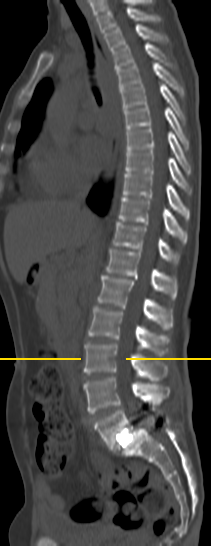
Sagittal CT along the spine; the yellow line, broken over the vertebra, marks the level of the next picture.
Level: L3.
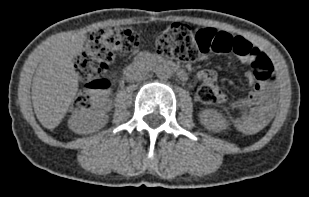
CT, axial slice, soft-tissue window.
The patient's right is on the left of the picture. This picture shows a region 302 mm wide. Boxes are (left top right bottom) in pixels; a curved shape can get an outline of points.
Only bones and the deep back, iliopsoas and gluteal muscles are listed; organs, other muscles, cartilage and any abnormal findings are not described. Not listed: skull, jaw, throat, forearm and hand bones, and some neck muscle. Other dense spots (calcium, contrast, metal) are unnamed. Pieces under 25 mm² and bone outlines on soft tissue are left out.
L3 vertebra: outline 152,82 172,90 175,121 195,138 161,129 155,135 150,154 147,129 115,129 135,115 139,90. Left deep back muscles: (158 138 218 175). The right deep back muscles are at (81 135 147 174). The left psoas is at (178 89 192 126). Right psoas at (115 87 132 120).